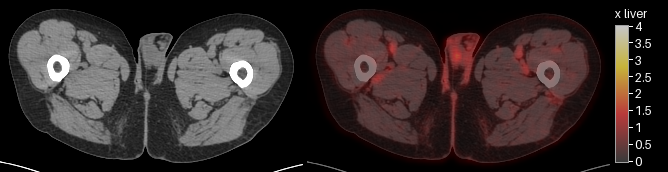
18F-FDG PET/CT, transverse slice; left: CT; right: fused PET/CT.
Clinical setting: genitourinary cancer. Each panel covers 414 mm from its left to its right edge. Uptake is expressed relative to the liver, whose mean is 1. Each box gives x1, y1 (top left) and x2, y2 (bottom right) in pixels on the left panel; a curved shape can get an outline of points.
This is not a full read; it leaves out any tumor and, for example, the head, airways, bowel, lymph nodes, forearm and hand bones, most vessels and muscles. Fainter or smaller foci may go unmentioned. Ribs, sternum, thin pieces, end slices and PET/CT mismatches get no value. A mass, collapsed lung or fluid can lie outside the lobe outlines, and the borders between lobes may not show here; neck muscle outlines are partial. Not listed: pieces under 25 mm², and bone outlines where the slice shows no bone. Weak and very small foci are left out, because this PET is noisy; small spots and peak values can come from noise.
Upper thighs.
| Structure | Location | Uptake |
|---|---|---|
| left gluteus maximus | x1=186 y1=97 x2=246 y2=143 | about 0.3 x liver |
| right gluteus maximus | x1=51 y1=99 x2=106 y2=141 | about 0.3 x liver |
| left femur | x1=230 y1=60 x2=252 y2=87 | about 0.3 x liver |
| right femur | x1=47 y1=54 x2=69 y2=81 | about 0.3 x liver |